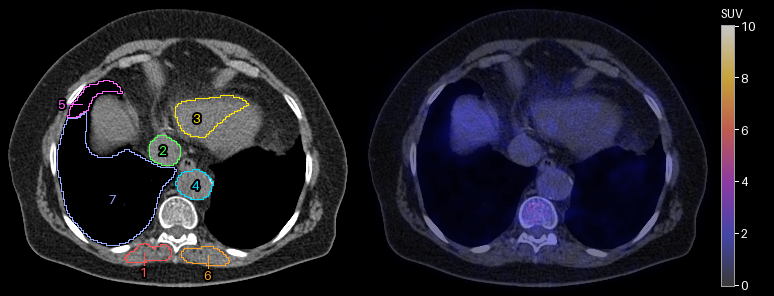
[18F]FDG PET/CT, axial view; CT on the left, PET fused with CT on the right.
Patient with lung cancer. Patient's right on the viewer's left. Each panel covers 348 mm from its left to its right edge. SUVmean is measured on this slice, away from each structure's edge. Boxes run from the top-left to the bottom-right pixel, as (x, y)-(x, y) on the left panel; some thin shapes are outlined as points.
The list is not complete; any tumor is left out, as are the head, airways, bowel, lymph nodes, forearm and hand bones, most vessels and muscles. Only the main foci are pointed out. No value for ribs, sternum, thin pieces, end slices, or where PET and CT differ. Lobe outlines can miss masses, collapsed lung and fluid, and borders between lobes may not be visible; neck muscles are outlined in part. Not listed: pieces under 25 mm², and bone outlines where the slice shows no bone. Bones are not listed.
Lower chest and upper abdomen.
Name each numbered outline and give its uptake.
1: right paraspinal muscles, mean SUV 0.6
2: IVC, mean SUV 1.1
3: right ventricle, mean SUV 1.1
4: aorta, mean SUV 1.2
5: middle lobe of the right lung
6: left paraspinal muscles, mean SUV 0.5
7: lower lobe of the right lung, mean SUV 0.4
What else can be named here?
Liver: (90, 97)-(136, 150); mean SUV 1.8
Lower lobe of the left lung: (206, 138)-(305, 247); mean SUV 0.5
Heart muscle: (206, 106)-(262, 151); mean SUV 0.8
Right atrium: (154, 117)-(173, 133)